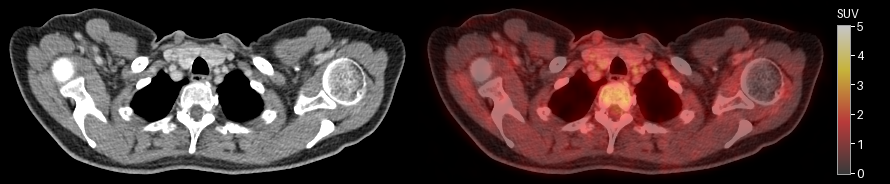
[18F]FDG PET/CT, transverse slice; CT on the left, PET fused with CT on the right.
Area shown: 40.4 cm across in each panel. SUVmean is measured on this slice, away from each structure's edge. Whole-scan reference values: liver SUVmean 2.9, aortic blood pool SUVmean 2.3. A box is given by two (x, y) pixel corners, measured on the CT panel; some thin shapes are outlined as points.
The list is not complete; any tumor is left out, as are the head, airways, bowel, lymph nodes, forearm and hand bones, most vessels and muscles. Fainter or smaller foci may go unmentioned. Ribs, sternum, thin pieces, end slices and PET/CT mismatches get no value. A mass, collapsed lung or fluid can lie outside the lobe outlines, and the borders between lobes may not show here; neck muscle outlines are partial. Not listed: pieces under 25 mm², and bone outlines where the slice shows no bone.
The slice passes through the thoracic inlet.
| Structure | Location | Uptake |
|---|---|---|
| left upper lobe | (218, 72)-(261, 120) | SUVmean about 0.7, well below the liver |
| right upper lobe | (132, 72)-(183, 120) | SUVmean about 0.7, well below the liver |
| left thyroid lobe | (199, 47)-(224, 66) | SUVmean about 1.7, below the liver |
| right thyroid lobe | (177, 47)-(198, 68) | SUVmean about 1.8, below the liver |
| left deep back muscles | (199, 129)-(228, 151) | SUVmean about 0.9 |
| right deep back muscles | (162, 126)-(189, 148) | SUVmean about 1.1 |
| left clavicle | (253, 57)-(272, 75) | - |
| right clavicle | (132, 57)-(147, 73) | - |
| left humerus | (322, 58)-(366, 105) | SUVmean about 0.5 |
| right humerus | (52, 57)-(77, 86) | - |
| left scapula | (295, 89)-(337, 114) and (308, 118)-(334, 146) | SUVmean about 1.1 |
| right scapula | outline (78, 76) (83, 79) (86, 91) (104, 119) (90, 114) (84, 119) (85, 133) (94, 146) (90, 145) (73, 117) (76, 102) (60, 91) (62, 85) | SUVmean about 1.1 |
| vertebrae (parts of two levels) | (181, 84)-(212, 111) and outline (178, 115) (188, 115) (193, 121) (200, 121) (205, 115) (214, 116) (214, 120) (198, 133) (192, 152) (189, 151) (192, 133) (189, 127) (178, 119) and (164, 123)-(174, 132) and (216, 126)-(226, 132) | SUVmean about 2.5 |
| right ribs | (136, 78)-(151, 88) and (119, 107)-(132, 119) and (145, 117)-(170, 129) | - |
| left ribs | (250, 81)-(263, 92) and (262, 110)-(274, 122) and (225, 123)-(248, 132) | - |